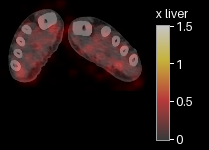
PET/CT with FDG, axial view; PET fused with CT.
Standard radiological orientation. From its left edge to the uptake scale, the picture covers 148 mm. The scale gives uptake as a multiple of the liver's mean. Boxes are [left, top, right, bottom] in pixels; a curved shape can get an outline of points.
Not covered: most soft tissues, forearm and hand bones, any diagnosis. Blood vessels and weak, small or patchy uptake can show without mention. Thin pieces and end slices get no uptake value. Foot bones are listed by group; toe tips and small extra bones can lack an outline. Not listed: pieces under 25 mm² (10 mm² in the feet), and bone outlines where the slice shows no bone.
Ankle or foot level.
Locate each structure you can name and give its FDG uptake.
Left metatarsal bones [73, 20, 92, 36] and [129, 54, 137, 65] and [101, 26, 110, 36] and [112, 36, 119, 46] and [120, 45, 127, 55]: mean uptake 0.1 times the liver's. Right metatarsal bones, [38, 12, 56, 29] and [11, 36, 24, 70] and [22, 25, 31, 34], mean uptake 0.1 times the liver's.